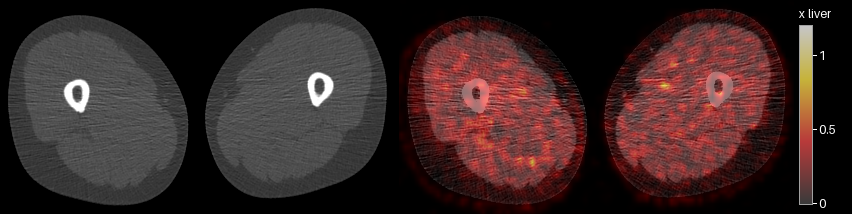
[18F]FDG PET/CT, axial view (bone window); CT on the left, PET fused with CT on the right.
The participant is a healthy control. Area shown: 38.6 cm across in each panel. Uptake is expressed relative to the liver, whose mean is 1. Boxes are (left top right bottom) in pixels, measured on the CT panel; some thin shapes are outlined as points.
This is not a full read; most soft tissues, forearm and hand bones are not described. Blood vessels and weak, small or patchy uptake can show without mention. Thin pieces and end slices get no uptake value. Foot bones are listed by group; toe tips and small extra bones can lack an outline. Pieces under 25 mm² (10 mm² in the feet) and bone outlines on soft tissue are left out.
Thigh level.
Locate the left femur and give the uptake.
At (306 71 334 107); mean uptake 0.2 times the liver's.
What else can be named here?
Right femur: (63 78 90 113); mean uptake 0.2 times the liver's